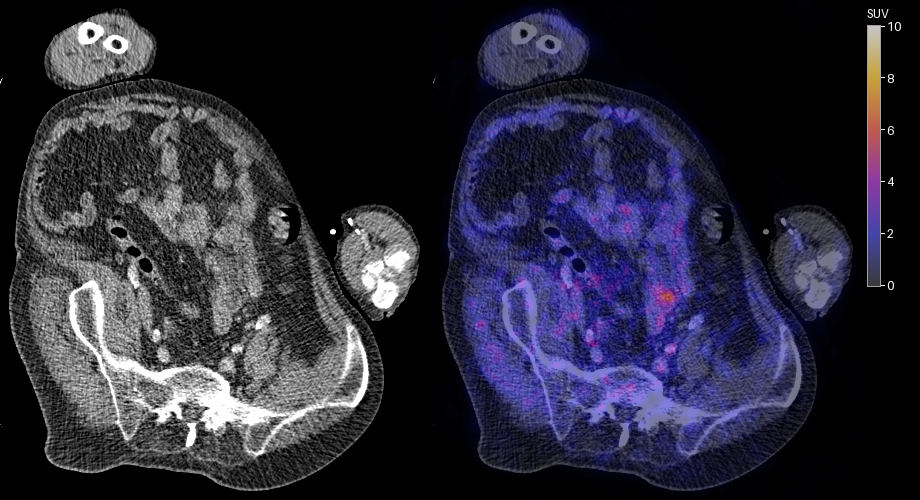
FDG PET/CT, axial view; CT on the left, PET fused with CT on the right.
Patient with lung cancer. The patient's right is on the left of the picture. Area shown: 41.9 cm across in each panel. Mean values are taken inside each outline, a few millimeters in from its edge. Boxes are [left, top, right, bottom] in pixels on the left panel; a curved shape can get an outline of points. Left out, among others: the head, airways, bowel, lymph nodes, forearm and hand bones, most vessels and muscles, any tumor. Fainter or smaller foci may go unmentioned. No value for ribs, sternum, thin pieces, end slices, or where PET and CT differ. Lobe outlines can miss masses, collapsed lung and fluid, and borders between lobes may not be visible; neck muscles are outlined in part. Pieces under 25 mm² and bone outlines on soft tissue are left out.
Pelvic level.
Outlined structures:
- Left iliac artery: [256, 314, 269, 330] and [233, 346, 241, 351]
- Right iliac artery: [128, 266, 138, 287]
- Left iliac vein: [219, 357, 235, 371]
- Right iliac vein: [137, 285, 152, 331]; SUVmean 2.5
- Left deep back muscles: [197, 435, 240, 465]; SUVmean 0.8
- Right deep back muscles: [137, 423, 183, 453]; SUVmean 0.7
- Left gluteus medius: [268, 408, 346, 450]; SUVmean 0.8
- Right gluteus medius: outline 36,295 43,297 59,336 81,357 107,392 113,409 112,419 107,424 93,424 82,416 48,370 37,347 31,322 31,306; SUVmean 1.9
- Right gluteus minimus: outline 51,283 64,286 67,313 87,353 71,345 60,331 47,299 47,288; SUVmean 1.4
- Left iliopsoas: [244, 329, 343, 407]; SUVmean 1.1
- Right iliopsoas: [77, 263, 140, 351]; SUVmean 1.9
- Left hip bone: outline 348,323 357,329 366,352 367,384 360,401 353,407 330,407 308,413 279,428 260,454 248,454 244,447 245,432 257,408 290,411 336,393 347,348; SUVmean 1.1
- Right hip bone: outline 87,281 95,281 106,298 110,350 130,358 126,373 138,398 140,414 130,439 125,439 117,425 113,395 107,378 100,371 96,355 82,341 71,322 70,294; SUVmean 1.6
- Sacrum: [127, 360, 255, 424] and [188, 423, 193, 430]; SUVmean 1.9
- Left humerus: [387, 261, 404, 280] and [362, 273, 375, 290]
- Vertebra: [207, 420, 215, 428]
Further areas of uptake in the abdomen or pelvis: [228, 292, 240, 301]; peak SUV 6.1 in this picture.